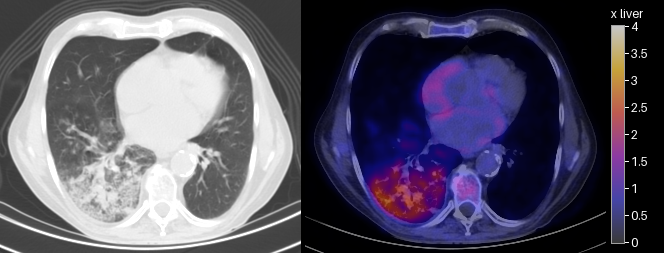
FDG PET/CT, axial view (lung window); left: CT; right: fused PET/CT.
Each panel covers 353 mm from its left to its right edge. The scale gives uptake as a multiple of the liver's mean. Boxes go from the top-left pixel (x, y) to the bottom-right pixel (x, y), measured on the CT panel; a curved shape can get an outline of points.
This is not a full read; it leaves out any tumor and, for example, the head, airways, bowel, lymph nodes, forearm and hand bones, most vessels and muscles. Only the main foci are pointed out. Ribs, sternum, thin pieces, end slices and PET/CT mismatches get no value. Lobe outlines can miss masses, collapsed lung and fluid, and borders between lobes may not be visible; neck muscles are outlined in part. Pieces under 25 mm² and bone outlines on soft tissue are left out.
The slice passes through the chest.
The left lower lobe is at (183, 139) to (251, 219), mean uptake 0.2 times the liver's. The right lower lobe is at (46, 102) to (99, 166), mean uptake 0.3 times the liver's. The right middle lobe is at (46, 35) to (155, 124), mean uptake 0.2 times the liver's. Left upper lobe (165, 32) to (252, 147): mean uptake 0.2 times the liver's. The right upper lobe is at (146, 38) to (159, 46). Myocardium, (184, 72) to (219, 110), mean uptake 0.6 times the liver's. Left atrium (129, 107) to (196, 148): mean uptake 0.8 times the liver's. The right atrium is at (115, 62) to (152, 110), mean uptake 1.4 times the liver's. Right ventricle (168, 55) to (205, 83): mean uptake 0.6 times the liver's. Aorta, (170, 151) to (195, 175) and (147, 85) to (160, 93), mean uptake 0.7 times the liver's. The left deep back muscles are at (168, 222) to (198, 236), mean uptake 0.5 times the liver's. Right deep back muscles, (126, 221) to (157, 237), mean uptake 0.6 times the liver's. Sternum: (120, 22) to (164, 36). The vertebrae (parts of two levels) are at (147, 169) to (177, 219) and (157, 221) to (167, 230), mean uptake 1.3 times the liver's. Right ribs: (45, 55) to (54, 80) and (42, 110) to (45, 132) and (48, 155) to (61, 193) and (118, 200) to (148, 226). Left ribs: (243, 55) to (254, 78) and (254, 104) to (258, 126) and (249, 147) to (255, 179) and outline (178, 202) (194, 217) (204, 221) (217, 222) (212, 225) (198, 225) (189, 221) (178, 211) (176, 206).
Increased uptake in the chest, right of the midline covers (63, 161) to (139, 221) (peak uptake 2.7 times the liver's mean).